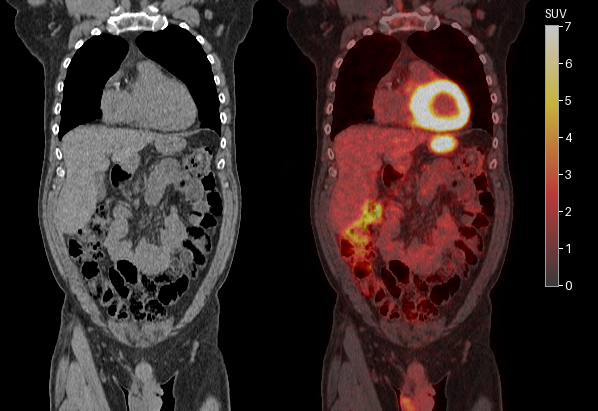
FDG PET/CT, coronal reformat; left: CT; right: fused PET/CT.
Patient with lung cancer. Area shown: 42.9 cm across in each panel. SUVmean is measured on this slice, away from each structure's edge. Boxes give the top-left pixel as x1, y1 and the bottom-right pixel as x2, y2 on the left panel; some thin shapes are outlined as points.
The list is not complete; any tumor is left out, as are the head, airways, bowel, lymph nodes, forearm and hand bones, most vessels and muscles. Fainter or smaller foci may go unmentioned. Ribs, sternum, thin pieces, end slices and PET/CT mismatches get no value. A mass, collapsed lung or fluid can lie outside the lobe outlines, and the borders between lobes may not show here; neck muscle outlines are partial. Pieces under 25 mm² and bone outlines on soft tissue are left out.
The plane lies in the front part of the trunk.
On this slice:
Gallbladder: x1=95 y1=171 x2=105 y2=200; mean SUV 2.0
Liver: x1=54 y1=126 x2=162 y2=234; mean SUV 1.9
Lower lobe of the left lung: x1=200 y1=114 x2=219 y2=134
Lower lobe of the right lung: x1=59 y1=128 x2=70 y2=138
Middle lobe of the right lung: x1=59 y1=77 x2=108 y2=128; mean SUV 0.4
Upper lobe of the left lung: x1=137 y1=26 x2=218 y2=121; mean SUV 0.5
Upper lobe of the right lung: x1=64 y1=34 x2=127 y2=83; mean SUV 0.5
Pancreas: x1=134 y1=180 x2=138 y2=189
Stomach with its contents: x1=154 y1=133 x2=185 y2=153 and x1=120 y1=154 x2=139 y2=172; mean SUV 6.1
Heart muscle: outline 164,79 172,79 183,84 194,99 197,115 194,123 189,127 179,128 178,130 153,127 147,123 141,112 140,101 144,92 153,84 159,83; above the display maximum of SUV 7
Right atrium: x1=99 y1=71 x2=131 y2=123; mean SUV 1.4
Left ventricle: x1=154 y1=86 x2=191 y2=125; mean SUV 3.8
Right ventricle: x1=126 y1=68 x2=164 y2=127; mean SUV 2.1
Portal or splenic vein: x1=106 y1=150 x2=112 y2=153
Pulmonary artery: x1=137 y1=60 x2=156 y2=68; mean SUV 1.4
Left clavicle: x1=149 y1=6 x2=157 y2=12
Right clavicle: x1=114 y1=9 x2=117 y2=12
Sternum: x1=114 y1=11 x2=154 y2=33
Right ribs: x1=92 y1=28 x2=99 y2=35 and x1=74 y1=39 x2=82 y2=48 and x1=63 y1=58 x2=70 y2=67 and x1=57 y1=83 x2=62 y2=91 and x1=55 y1=103 x2=59 y2=113 and x1=53 y1=124 x2=58 y2=132 and x1=56 y1=148 x2=60 y2=157 and x1=57 y1=167 x2=63 y2=175
Left ribs: x1=161 y1=17 x2=166 y2=29 and x1=179 y1=23 x2=187 y2=29 and x1=197 y1=36 x2=202 y2=44 and x1=207 y1=54 x2=213 y2=63 and x1=214 y1=77 x2=218 y2=83 and x1=218 y1=94 x2=224 y2=102 and x1=220 y1=113 x2=225 y2=123 and x1=221 y1=137 x2=225 y2=147 and x1=217 y1=160 x2=223 y2=168
There is also increased uptake at x1=82 y1=203 x2=109 y2=228 and x1=74 y1=231 x2=90 y2=245 (highest among them: SUV up to 6.2 here).